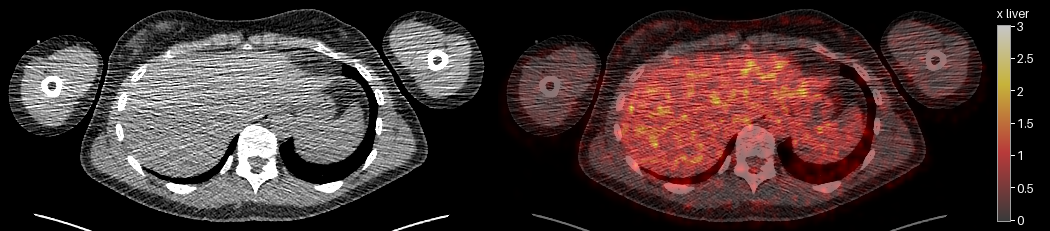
18F-FDG PET/CT, axial view; CT on the left, PET fused with CT on the right.
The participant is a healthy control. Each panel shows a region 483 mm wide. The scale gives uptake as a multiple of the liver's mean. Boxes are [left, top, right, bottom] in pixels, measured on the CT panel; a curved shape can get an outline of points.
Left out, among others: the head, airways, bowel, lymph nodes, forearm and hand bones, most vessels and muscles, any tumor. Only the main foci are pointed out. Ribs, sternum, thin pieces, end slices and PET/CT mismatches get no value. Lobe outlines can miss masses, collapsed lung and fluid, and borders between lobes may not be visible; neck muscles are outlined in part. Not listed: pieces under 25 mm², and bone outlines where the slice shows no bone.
Lower chest and upper abdomen.
The liver is at [124, 52, 318, 176], here 1.1 times the whole liver's mean. Lower lobe of the left lung outline 362,82 370,86 376,100 375,134 363,164 343,179 332,182 310,182 291,173 281,154 281,146 290,138 304,161 316,165 341,162 361,144 370,119 370,105: about 0.4 x liver. Lower lobe of the right lung: outline 236,135 234,150 220,170 207,179 181,184 152,173 172,178 203,174 218,164. Upper lobe of the left lung: [342, 65, 366, 82]. Spleen [298, 105, 363, 161]: about 0.8 x liver. Stomach with its contents [298, 95, 333, 130]: about 0.6 x liver; in or next to it: up to 2.0 x liver. Aorta, [271, 117, 293, 139], about 0.9 x liver. The left paraspinal muscles are at [261, 180, 314, 205], about 0.2 x liver. Right paraspinal muscles [197, 177, 251, 203]: about 0.2 x liver. The left humerus is at [427, 49, 448, 70], about 0.3 x liver. Right humerus, [41, 76, 62, 96], about 0.2 x liver. Vertebrae (parts of two levels): [237, 126, 276, 168] and [263, 160, 276, 173] and outline 237,169 248,170 255,175 263,172 269,174 276,172 276,176 264,180 255,191 249,180 237,173. Right ribs at [132, 66, 145, 80] and [118, 93, 126, 109] and [117, 124, 122, 140] and [127, 157, 143, 174] and [221, 157, 232, 173] and [167, 183, 196, 193]. The left ribs are at [315, 43, 337, 57] and [357, 64, 370, 79] and [375, 89, 383, 105] and [375, 118, 380, 134] and [363, 150, 376, 169] and [315, 181, 342, 191].